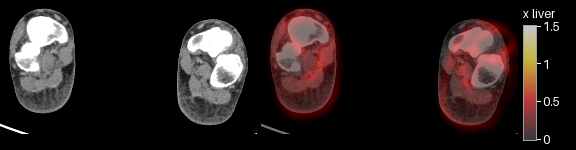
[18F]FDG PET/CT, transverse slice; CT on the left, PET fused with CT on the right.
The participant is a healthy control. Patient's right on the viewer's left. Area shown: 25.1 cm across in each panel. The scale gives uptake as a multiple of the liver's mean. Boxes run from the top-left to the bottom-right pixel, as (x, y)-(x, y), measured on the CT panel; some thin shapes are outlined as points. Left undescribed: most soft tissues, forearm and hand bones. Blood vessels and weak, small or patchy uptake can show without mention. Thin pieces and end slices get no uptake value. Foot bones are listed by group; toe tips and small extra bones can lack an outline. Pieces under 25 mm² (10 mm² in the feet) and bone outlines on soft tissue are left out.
The slice passes through the ankles or feet.
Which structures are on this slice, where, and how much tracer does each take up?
| Structure | Location | Uptake |
|---|---|---|
| left tarsal bones | (188, 28)-(241, 87) | mean uptake 0.2 times the liver's |
| right tarsal bones | (15, 16)-(66, 71) | mean uptake 0.1 times the liver's |